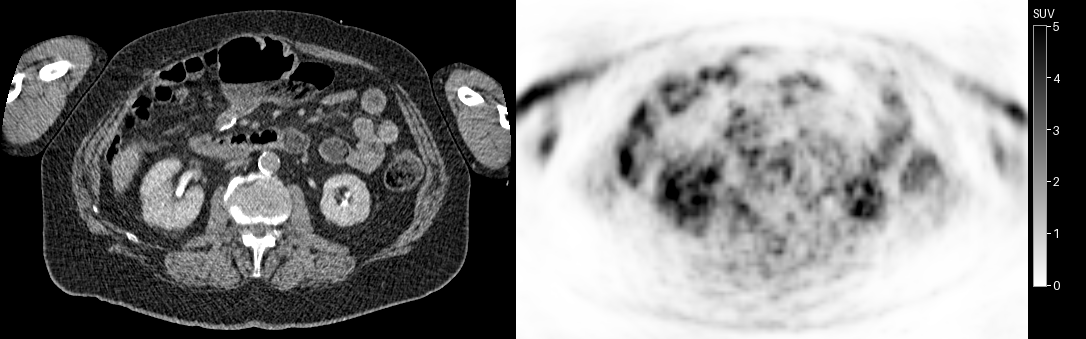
FDG PET/CT, transverse slice; CT on the left, PET in inverted gray scale on the right.
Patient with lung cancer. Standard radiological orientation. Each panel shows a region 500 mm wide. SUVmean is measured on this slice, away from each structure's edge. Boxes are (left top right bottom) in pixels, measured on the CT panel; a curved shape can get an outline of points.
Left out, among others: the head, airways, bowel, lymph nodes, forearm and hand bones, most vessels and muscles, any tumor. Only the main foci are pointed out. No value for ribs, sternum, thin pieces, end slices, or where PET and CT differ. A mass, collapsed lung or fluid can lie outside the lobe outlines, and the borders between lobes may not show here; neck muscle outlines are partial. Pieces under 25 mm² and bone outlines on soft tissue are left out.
Abdominal level.
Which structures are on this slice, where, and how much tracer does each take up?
[{"structure": "left kidney", "location": "(320 173 370 226)", "uptake": "SUVmean 3.5"}, {"structure": "right kidney", "location": "(140 158 203 229)", "uptake": "SUVmean 3.9"}, {"structure": "liver", "location": "(112 147 139 192)", "uptake": "SUVmean 2.5"}, {"structure": "aorta", "location": "(258 152 279 172)", "uptake": "SUVmean 3.3"}, {"structure": "inferior vena cava", "location": "(228 158 243 166)"}, {"structure": "left deep back muscles", "location": "(264 244 347 288)", "uptake": "SUVmean 1.2"}, {"structure": "right deep back muscles", "location": "(171 246 250 286)", "uptake": "SUVmean 1.3"}, {"structure": "left psoas", "location": "(292 187 310 232)", "uptake": "SUVmean 1.7"}, {"structure": "right psoas", "location": "(208 190 227 232)", "uptake": "SUVmean 2.4"}, {"structure": "vertebrae (parts of two levels)", "location": "(246 175 260 180) and (224 178 243 198) and (232 210 250 221) and (252 218 277 223) and outline 243,236 253,236 257,239 266,236 273,238 273,246 266,246 260,255 259,275 254,275 254,249 250,245 244,245", "uptake": "SUVmean 2.2"}, {"structure": "right rib", "location": "(127 233 136 240)"}]
On PET there is increased uptake at (330 185 336 193), (336 199 357 216) and (347 181 357 195), in or next to the left kidney (highest among them: peak above SUV 5, the top of the scale). On PET there is increased uptake at (147 167 201 220), in or next to the right kidney (peak above SUV 5, the top of the scale).
A focus of increased uptake lies in or next to an elbow, forearm or hand, at (0 85 38 111); peak above SUV 5, the top of the scale. There is a focus of increased uptake in or next to an elbow, forearm or hand (peak above SUV 5, the top of the scale), at (493 106 506 117).
There is also increased uptake at (117 106 128 126) (peak SUV 4.9 in this picture), outside the named organs. Uptake is also increased at (104 146 116 176) and (223 205 229 210) (brightest of these: peak above SUV 5, the top of the scale).